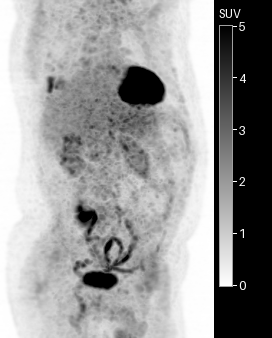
MIP of an FDG PET scan, right anterior oblique view, rotated 45°, from the shoulders to the upper thighs; darker means more uptake.
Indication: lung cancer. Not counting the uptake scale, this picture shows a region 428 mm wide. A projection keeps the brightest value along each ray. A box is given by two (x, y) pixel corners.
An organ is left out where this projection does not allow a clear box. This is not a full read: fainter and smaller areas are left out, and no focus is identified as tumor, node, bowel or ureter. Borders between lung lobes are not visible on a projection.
Organs that stand out:
- Heart: (91, 61)-(167, 110); peak over SUV 5, where the scale ends
- Liver: (40, 70)-(170, 171); projected value about SUV 2.4
- Right kidney: (56, 125)-(90, 182); peak SUV 4.2 in this picture
- Left kidney: (112, 131)-(156, 182); peak SUV 4.3 in this picture
- Urinary bladder: (79, 268)-(120, 291); peak over SUV 5, where the scale ends
Focal uptake over the right lower lobe, at (46, 76)-(54, 92): peak SUV 4.5 in this picture. There is a focus of increased uptake over the right lower lobe (peak SUV 3.5 in this picture), at (54, 80)-(64, 89).
Further increased uptake at (76, 205)-(98, 234), (103, 238)-(114, 255) and (113, 250)-(131, 266) (brightest of these: peak over SUV 5, where the scale ends) lies outside the named organs, though on this projection it may overlap them.